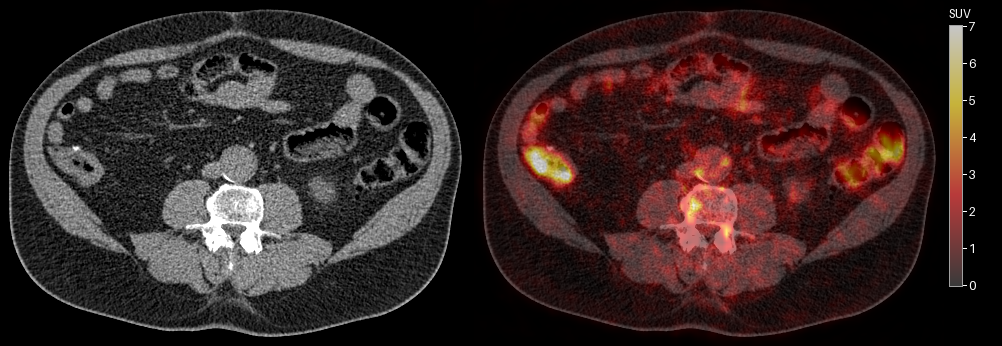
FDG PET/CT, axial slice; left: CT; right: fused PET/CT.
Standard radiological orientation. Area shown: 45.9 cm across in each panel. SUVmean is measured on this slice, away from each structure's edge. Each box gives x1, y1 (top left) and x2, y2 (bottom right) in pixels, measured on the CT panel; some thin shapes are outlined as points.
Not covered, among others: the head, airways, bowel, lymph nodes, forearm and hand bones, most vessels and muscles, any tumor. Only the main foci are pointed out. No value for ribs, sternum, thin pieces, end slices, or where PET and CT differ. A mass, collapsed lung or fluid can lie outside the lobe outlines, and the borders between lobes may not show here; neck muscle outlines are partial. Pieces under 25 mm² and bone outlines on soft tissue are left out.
Abdominal level.
Outlined structures:
- Left kidney: x1=312 y1=180 x2=334 y2=200
- Aorta: x1=221 y1=146 x2=257 y2=180; SUVmean about 2.3
- Inferior vena cava: x1=202 y1=161 x2=221 y2=177; SUVmean about 1.6
- Left deep back muscles: x1=238 y1=243 x2=309 y2=294; SUVmean about 1.1
- Right deep back muscles: x1=151 y1=237 x2=224 y2=291; SUVmean about 1.0
- Left psoas: x1=262 y1=184 x2=300 y2=231; SUVmean about 1.3
- Right psoas: x1=165 y1=180 x2=207 y2=225; SUVmean about 1.1
- Vertebrae (parts of two levels): x1=187 y1=184 x2=280 y2=251 and x1=213 y1=237 x2=224 y2=250 and x1=241 y1=238 x2=252 y2=251 and x1=227 y1=241 x2=232 y2=246; SUVmean about 2.1 away from the focus
There is a focus of increased uptake in the spine (peak SUV 6.7 in this picture), at x1=214 y1=198 x2=226 y2=217.
There is increased uptake outside the named organs at x1=52 y1=148 x2=97 y2=182, x1=395 y1=137 x2=428 y2=161 and x1=372 y1=171 x2=375 y2=177 (highest among them: peak over SUV 7, where the scale ends).